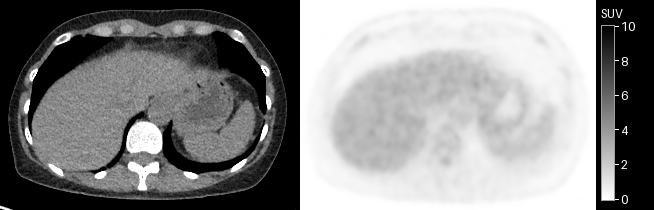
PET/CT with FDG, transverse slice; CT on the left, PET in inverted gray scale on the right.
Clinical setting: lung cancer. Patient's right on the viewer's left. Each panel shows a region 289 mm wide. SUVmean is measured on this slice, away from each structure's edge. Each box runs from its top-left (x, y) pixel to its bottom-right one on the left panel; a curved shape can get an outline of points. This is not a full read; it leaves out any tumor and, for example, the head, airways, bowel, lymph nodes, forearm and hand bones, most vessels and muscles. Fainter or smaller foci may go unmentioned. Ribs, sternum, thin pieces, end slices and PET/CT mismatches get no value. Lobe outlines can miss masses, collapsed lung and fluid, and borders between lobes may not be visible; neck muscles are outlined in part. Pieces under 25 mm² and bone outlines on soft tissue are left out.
Lower chest and upper abdomen.
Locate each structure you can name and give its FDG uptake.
| Structure | Location | Uptake |
|---|---|---|
| liver | (32, 51) to (200, 169) | mean SUV 2.7 |
| lower lobe of the left lung | outline (169, 125) (174, 152) (197, 164) (233, 161) (254, 147) (233, 166) (192, 172) (175, 166) (166, 157) (163, 133) and outline (254, 64) (264, 74) (264, 110) (260, 107) (260, 96) (255, 85) (242, 73) (232, 69) (232, 65) | - |
| lower lobe of the right lung | outline (77, 39) (94, 49) (51, 81) (39, 97) (29, 120) (32, 88) (38, 70) (55, 48) and (109, 144) to (124, 166) | mean SUV 0.3 |
| middle lobe of the right lung | (78, 36) to (108, 47) | - |
| upper lobe of the left lung | (214, 33) to (256, 64) | - |
| spleen | (183, 102) to (254, 161) | mean SUV 2.0 |
| stomach with its contents | (166, 71) to (233, 135) | mean SUV 2.0 |
| aorta | (148, 104) to (171, 124) | mean SUV 2.1 |
| IVC | (126, 104) to (133, 110) | - |
| left paraspinal muscles | (148, 170) to (196, 190) | mean SUV 0.8 |
| right paraspinal muscles | (100, 169) to (137, 188) | mean SUV 0.8 |
| vertebra | (126, 122) to (161, 153) and (129, 164) to (156, 189) | mean SUV 1.9 |
| right ribs | (54, 34) to (68, 44) and (29, 70) to (36, 80) and (25, 101) to (28, 112) and (25, 129) to (31, 143) and (50, 165) to (62, 175) and (95, 171) to (106, 178) | - |
| left ribs | (235, 31) to (244, 42) and (262, 67) to (268, 75) and (266, 97) to (270, 108) and (261, 126) to (267, 139) and (231, 160) to (245, 171) and (184, 172) to (196, 178) | - |